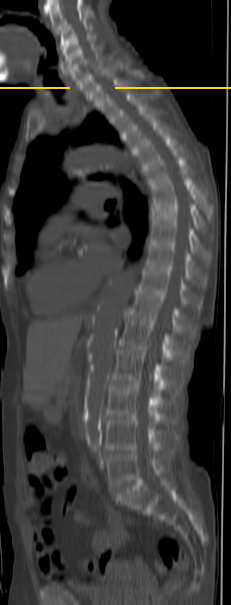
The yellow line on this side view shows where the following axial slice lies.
The line runs through the body of C7.
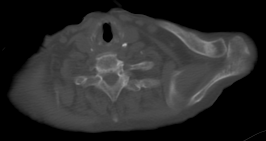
Axial CT, bone window.
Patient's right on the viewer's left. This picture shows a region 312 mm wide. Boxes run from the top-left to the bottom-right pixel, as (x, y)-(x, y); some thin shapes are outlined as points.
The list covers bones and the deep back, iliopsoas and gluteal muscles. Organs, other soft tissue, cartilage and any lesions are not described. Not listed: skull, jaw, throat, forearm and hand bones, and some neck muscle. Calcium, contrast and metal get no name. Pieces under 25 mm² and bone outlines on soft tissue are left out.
| Structure | Location |
|---|---|
| C7 vertebra | (94, 54)-(122, 72) |
| part of T1 | outline (116, 67) (130, 74) (114, 101) (102, 89) (92, 84) (82, 85) (85, 78) (99, 72) (104, 73) (101, 78) (106, 84) (114, 85) (119, 78) (112, 71) |
| part of T2 | (126, 79)-(139, 91) |
| left 1st rib | (129, 61)-(153, 69) |
| left 2nd rib | (134, 79)-(159, 87) |
| right 1st rib | (74, 75)-(88, 84) |
| left clavicle | (169, 28)-(226, 56) |
| left scapula | outline (229, 45) (232, 50) (231, 57) (235, 60) (236, 72) (219, 79) (197, 101) (189, 103) (191, 97) (229, 63) (226, 51) and outline (173, 70) (184, 70) (177, 76) (176, 80) (179, 80) (174, 85) (177, 100) (174, 106) (175, 110) (170, 97) (169, 84) |
| left deep back muscles | (119, 91)-(139, 115) |
| right deep back muscles | (85, 90)-(109, 114) |